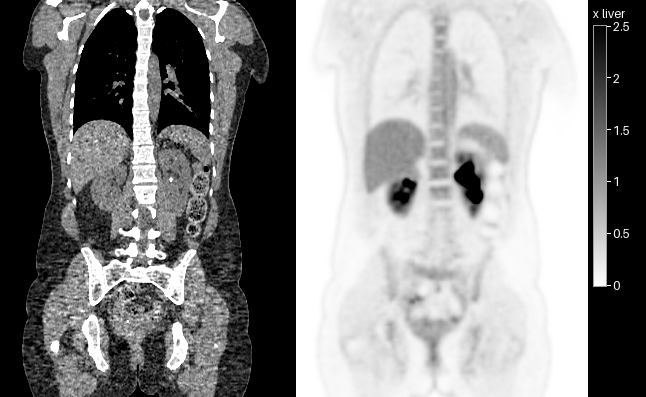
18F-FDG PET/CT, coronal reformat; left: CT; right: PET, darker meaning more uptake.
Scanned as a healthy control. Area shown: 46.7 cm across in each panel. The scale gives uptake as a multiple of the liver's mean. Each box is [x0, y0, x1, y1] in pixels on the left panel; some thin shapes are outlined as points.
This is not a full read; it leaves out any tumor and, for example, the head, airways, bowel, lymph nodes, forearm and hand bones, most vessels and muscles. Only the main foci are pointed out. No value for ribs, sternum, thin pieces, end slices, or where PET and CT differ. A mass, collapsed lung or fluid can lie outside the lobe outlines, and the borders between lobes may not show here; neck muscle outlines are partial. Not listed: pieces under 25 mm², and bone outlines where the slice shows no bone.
The plane lies in the middle of the trunk.
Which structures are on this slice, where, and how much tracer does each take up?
The right adrenal is at [125, 152, 126, 159]. The left kidney is at [158, 151, 190, 206]. The right kidney is at [90, 164, 126, 211], about 1.9 x liver. Liver [71, 122, 128, 194]: here 1.1 times the whole liver's mean. The lower lobe of the left lung is at [158, 73, 209, 138] and [160, 60, 166, 80], about 0.2 x liver. Lower lobe of the right lung [73, 56, 134, 138]: about 0.2 x liver. Middle lobe of the right lung: [79, 82, 83, 83]. The upper lobe of the left lung is at [152, 10, 209, 85], about 0.2 x liver. Upper lobe of the right lung [75, 10, 136, 83]: about 0.2 x liver. Spleen, [160, 126, 210, 165], about 0.8 x liver. The aorta is at [148, 56, 161, 124], about 0.9 x liver. Pulmonary artery at [170, 70, 175, 78]. Left paraspinal muscles: [147, 0, 159, 5]. Right paraspinal muscles: [125, 0, 138, 6]. The left gluteus maximus is at [183, 287, 226, 396], about 0.2 x liver. Right gluteus maximus, [55, 353, 84, 396] and [43, 284, 64, 340], about 0.2 x liver. The left gluteus medius is at [185, 256, 204, 314], about 0.2 x liver. The right gluteus medius is at [65, 252, 87, 305], about 0.2 x liver. The left psoas muscle is at [157, 173, 174, 236], about 0.3 x liver. The right psoas muscle is at [113, 174, 131, 229], about 0.3 x liver. Left iliac bone, outline 189,249 193,249 195,254 183,272 182,299 179,304 176,304 166,296 166,293 173,277 174,267 180,263, about 0.5 x liver. Left pelvic bone, [166, 322, 187, 370], about 0.5 x liver. Right iliac bone [81, 248, 106, 305]: about 0.6 x liver. Right pelvic bone [83, 315, 106, 371]: about 0.5 x liver. Sacrum, [102, 259, 172, 295], about 0.6 x liver. Right femur at [51, 340, 58, 352]. Left scapula outline 219,0 226,1 225,9 217,25 218,33 223,37 222,41 215,40 215,22 208,17 218,11 and [187, 7, 197, 12]: about 0.3 x liver. Right scapula outline 74,15 81,15 68,23 67,39 59,39 57,34 63,27 63,19 65,16 and [47, 0, 60, 6]: about 0.3 x liver. Vertebrae (parts of 16 levels), [137, 0, 147, 6] and [148, 6, 153, 14] and [135, 7, 152, 24] and [137, 25, 151, 39] and [137, 40, 150, 53] and [135, 54, 148, 66] and [134, 66, 147, 80] and [133, 81, 147, 94] and [132, 95, 148, 109] and [132, 111, 148, 126] and [133, 127, 151, 144] and [132, 145, 154, 163] and [132, 166, 156, 182] and [134, 186, 156, 203] and [131, 209, 136, 217] and [151, 209, 154, 217] and [119, 226, 138, 239] and [148, 229, 161, 238] and [115, 243, 137, 255] and [146, 243, 164, 258], about 0.9 x liver. The right ribs are at [94, 3, 113, 24] and [127, 10, 131, 14] and [78, 44, 83, 53] and [74, 64, 76, 71] and [72, 84, 73, 91] and [71, 98, 73, 107] and [69, 114, 72, 124] and [69, 129, 72, 140] and [67, 152, 70, 163] and [73, 199, 75, 203]. The left ribs are at [157, 7, 162, 12] and [198, 28, 203, 37] and [206, 50, 209, 58] and [210, 72, 211, 80] and [210, 91, 212, 100] and [210, 110, 212, 118] and [208, 125, 211, 134] and [210, 142, 212, 151] and [212, 166, 214, 175] and [210, 189, 211, 194].
On PET there is increased uptake at [158, 160, 186, 204], in or next to the left kidney (peak above the display maximum of 2.5 x liver). On PET there is increased uptake at [96, 179, 118, 204], in or next to the right kidney (peak above the display maximum of 2.5 x liver).